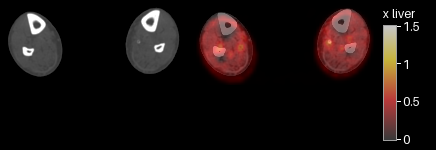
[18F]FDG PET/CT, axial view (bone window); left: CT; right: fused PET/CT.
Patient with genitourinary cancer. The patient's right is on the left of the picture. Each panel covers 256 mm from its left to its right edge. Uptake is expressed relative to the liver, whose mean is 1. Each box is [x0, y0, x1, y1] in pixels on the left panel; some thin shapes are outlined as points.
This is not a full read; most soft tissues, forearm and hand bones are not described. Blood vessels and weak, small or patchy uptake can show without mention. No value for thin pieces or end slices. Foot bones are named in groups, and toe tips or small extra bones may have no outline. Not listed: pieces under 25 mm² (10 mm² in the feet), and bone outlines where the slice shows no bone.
The slice passes through the lower legs.
Anatomy and uptake:
- Left fibula: [154, 42, 164, 52]
- Right fibula: [22, 46, 33, 56]
- Left tibia: [141, 9, 160, 32]; mean uptake 0.1 times the liver's
- Right tibia: [26, 12, 45, 34]; mean uptake 0.2 times the liver's